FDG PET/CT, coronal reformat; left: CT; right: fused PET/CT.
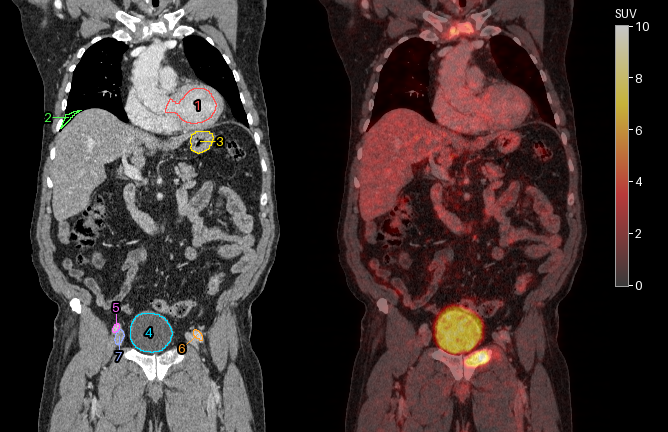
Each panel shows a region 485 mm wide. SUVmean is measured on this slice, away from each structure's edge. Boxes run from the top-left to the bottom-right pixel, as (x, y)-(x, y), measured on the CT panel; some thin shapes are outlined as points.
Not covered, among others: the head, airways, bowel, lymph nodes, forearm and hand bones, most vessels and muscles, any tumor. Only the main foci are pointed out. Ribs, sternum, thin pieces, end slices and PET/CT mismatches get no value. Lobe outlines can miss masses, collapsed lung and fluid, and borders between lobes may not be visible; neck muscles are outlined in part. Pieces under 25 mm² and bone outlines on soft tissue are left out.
The plane lies in the middle of the trunk.
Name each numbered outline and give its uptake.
1: left ventricle, SUVmean 2.0
2: right lower lobe
3: stomach, SUVmean 2.4
4: urinary bladder, peak SUV 8.3 in this picture
5: right iliac or femoral artery
6: left external iliac or femoral artery
7: right external iliac or femoral vein, SUVmean 1.4
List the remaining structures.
Liver: (52, 108)-(190, 220); SUVmean 2.4
Right middle lobe: (65, 78)-(127, 121); SUVmean 0.6
Left upper lobe: outline (188, 36) (204, 39) (225, 60) (237, 86) (237, 93) (246, 116) (247, 125) (235, 117) (224, 95) (211, 83) (205, 82) (194, 72) (184, 49) (183, 39); SUVmean 0.5
Right upper lobe: (73, 38)-(126, 79); SUVmean 0.5
Pancreas: (176, 163)-(195, 180); SUVmean 2.1
Myocardium: outline (196, 81) (209, 84) (218, 91) (223, 99) (223, 111) (220, 117) (208, 127) (198, 128) (197, 130) (179, 130) (170, 124) (165, 113) (174, 113) (186, 123) (197, 124) (211, 118) (216, 110) (217, 103) (212, 93) (204, 87) (189, 89) (178, 102) (170, 97) (172, 92) (182, 84); SUVmean 1.9
Right atrium: (123, 88)-(161, 132); SUVmean 2.2
Right ventricle: (160, 116)-(175, 132)
Aorta: (132, 41)-(166, 110); SUVmean 2.0
Left external iliac or femoral vein: (185, 332)-(197, 347)
Portal and splenic vein: (122, 155)-(141, 179) and (174, 178)-(178, 183); SUVmean 1.5
Pulmonary artery: (159, 66)-(176, 88); SUVmean 1.8
Left iliopsoas: (209, 313)-(235, 368); SUVmean 0.8
Right iliopsoas: (81, 309)-(109, 375); SUVmean 0.8
Left pubic bone: (157, 348)-(184, 379); overlapped by the focus
Right pubic bone: (126, 349)-(154, 379); SUVmean 1.7
Right ilium: (70, 298)-(79, 312); SUVmean 1.1
Left clavicle: (164, 9)-(183, 28); SUVmean 1.4
Right clavicle: (116, 11)-(139, 32); SUVmean 1.7
Sternum: (143, 21)-(166, 35)
Right ribs: (112, 30)-(127, 40) and (91, 37)-(100, 42) and (77, 48)-(84, 57) and (70, 65)-(74, 70) and (65, 82)-(70, 91) and (62, 99)-(66, 109) and (57, 119)-(61, 130) and (51, 148)-(54, 158) and (47, 178)-(51, 186)
Left ribs: (179, 26)-(192, 34) and (207, 37)-(213, 44) and (223, 54)-(229, 62) and (233, 69)-(237, 80) and (240, 92)-(243, 102) and (247, 114)-(251, 123) and (254, 133)-(258, 143) and (262, 159)-(265, 170) and (261, 193)-(265, 203)
On PET there is increased uptake at (127, 305)-(175, 353), in or next to the urinary bladder (peak SUV 8.3 in this picture).
A focus of increased uptake lies over the left pubic bone, at (157, 349)-(182, 367); peak above SUV 10, the top of the scale. There is a focus of increased uptake at the edge of the sternum (peak SUV 5.5 in this picture), at (138, 23)-(164, 38).